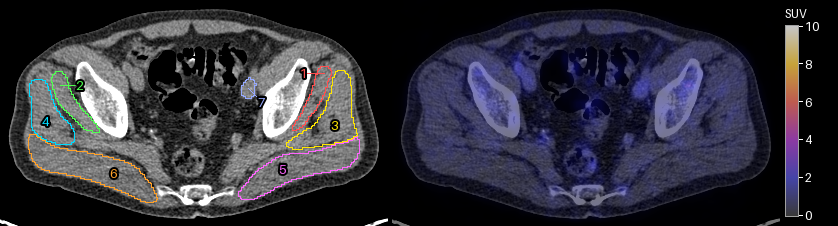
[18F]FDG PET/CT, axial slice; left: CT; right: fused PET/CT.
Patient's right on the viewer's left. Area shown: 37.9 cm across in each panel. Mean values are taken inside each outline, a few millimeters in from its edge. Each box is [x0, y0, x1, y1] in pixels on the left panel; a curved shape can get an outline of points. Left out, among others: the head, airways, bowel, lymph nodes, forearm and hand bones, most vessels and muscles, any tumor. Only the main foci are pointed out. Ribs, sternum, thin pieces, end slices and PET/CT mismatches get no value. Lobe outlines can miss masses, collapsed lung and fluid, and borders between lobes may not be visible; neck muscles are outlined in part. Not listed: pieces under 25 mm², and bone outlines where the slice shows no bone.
The slice passes through the pelvis.
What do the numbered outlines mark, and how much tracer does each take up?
1: left gluteus minimus, SUVmean about 0.9
2: right gluteus minimus, SUVmean about 0.8
3: left gluteus medius, SUVmean about 0.7
4: right gluteus medius, SUVmean about 0.7
5: left gluteus maximus, SUVmean about 0.5
6: right gluteus maximus, SUVmean about 0.5
7: left external iliac vein
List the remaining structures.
Left external iliac artery: [249, 63, 257, 79]
Right external iliac artery: [121, 60, 131, 73]
Right iliac vein: [129, 68, 144, 90]
Left iliopsoas: [258, 42, 316, 89]; SUVmean about 0.8
Right iliopsoas: [66, 48, 125, 90]; SUVmean about 0.8
Left ilium: [263, 59, 310, 136]; SUVmean about 1.2
Right ilium: [75, 62, 127, 136]; SUVmean about 1.2
Sacrum: [175, 185, 233, 204] and [157, 187, 173, 195]; SUVmean about 0.6